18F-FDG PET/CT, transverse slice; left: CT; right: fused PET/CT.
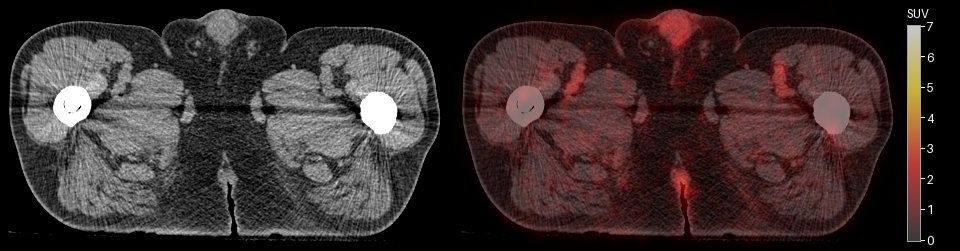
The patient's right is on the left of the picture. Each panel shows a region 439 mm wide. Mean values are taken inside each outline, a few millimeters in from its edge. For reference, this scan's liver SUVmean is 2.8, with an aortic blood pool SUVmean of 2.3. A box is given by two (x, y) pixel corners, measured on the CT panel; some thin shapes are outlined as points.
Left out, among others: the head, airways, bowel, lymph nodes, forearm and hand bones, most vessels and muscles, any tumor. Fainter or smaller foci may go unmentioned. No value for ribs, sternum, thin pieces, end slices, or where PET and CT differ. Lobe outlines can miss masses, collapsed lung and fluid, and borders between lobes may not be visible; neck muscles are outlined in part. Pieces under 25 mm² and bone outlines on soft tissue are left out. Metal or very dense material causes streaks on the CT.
Upper thighs.
On this slice:
- Left gluteus maximus: (317, 164)-(374, 210); SUVmean 0.7
- Right gluteus maximus: (69, 147)-(151, 210); SUVmean 0.6
- Left femur: (361, 91)-(396, 134); SUVmean 0.6
- Right femur: (53, 85)-(90, 125); SUVmean 0.7